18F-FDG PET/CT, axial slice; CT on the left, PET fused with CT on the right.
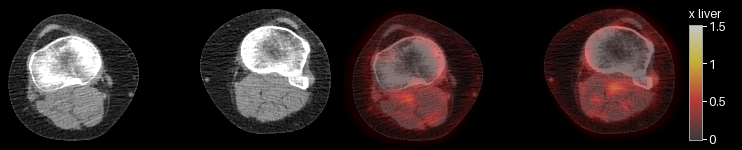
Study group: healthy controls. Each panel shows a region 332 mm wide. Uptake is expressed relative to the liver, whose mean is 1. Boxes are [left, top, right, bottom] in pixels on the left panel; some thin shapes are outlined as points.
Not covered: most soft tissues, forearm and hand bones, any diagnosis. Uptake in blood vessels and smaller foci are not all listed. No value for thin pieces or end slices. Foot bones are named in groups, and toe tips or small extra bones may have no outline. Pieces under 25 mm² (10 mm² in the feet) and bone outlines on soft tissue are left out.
At or near the knees.
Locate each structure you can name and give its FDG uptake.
Outlined structures:
- Left fibula: [288, 72, 308, 88]
- Left tibia: [240, 26, 308, 78]; mean uptake 0.1 times the liver's
- Right tibia: [29, 36, 100, 90]; mean uptake 0.1 times the liver's